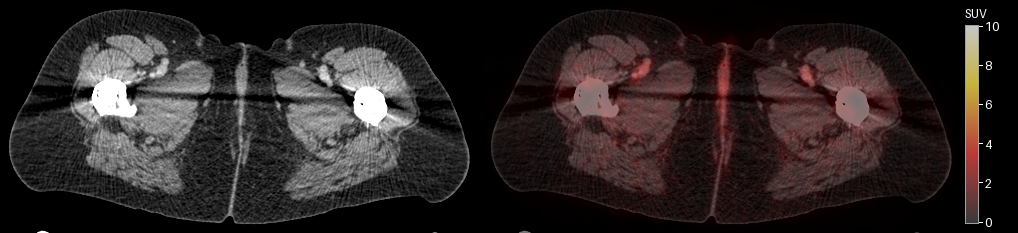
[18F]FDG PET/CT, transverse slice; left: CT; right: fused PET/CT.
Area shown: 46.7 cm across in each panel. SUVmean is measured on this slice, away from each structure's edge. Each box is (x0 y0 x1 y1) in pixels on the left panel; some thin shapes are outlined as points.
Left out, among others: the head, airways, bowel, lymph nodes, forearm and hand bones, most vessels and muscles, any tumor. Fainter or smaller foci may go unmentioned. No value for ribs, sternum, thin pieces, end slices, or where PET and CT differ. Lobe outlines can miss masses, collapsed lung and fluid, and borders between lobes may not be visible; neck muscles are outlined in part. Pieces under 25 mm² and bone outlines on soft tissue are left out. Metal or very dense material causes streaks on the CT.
Level of the upper thighs, below the pelvic bones.
[{"structure": "left gluteus maximus", "location": "(291 135 393 196)", "uptake": "SUVmean 0.7"}, {"structure": "right gluteus maximus", "location": "(91 131 178 190)", "uptake": "SUVmean 0.7"}, {"structure": "left femur", "location": "(354 86 386 125)", "uptake": "SUVmean 0.8"}, {"structure": "right femur", "location": "(92 78 135 117)", "uptake": "SUVmean 0.8"}]